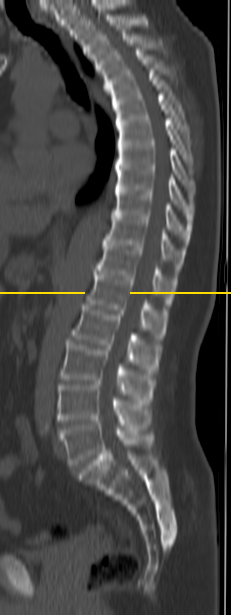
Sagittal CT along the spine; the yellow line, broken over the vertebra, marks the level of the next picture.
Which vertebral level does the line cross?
The slice is at L1.
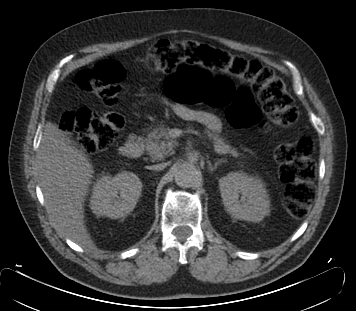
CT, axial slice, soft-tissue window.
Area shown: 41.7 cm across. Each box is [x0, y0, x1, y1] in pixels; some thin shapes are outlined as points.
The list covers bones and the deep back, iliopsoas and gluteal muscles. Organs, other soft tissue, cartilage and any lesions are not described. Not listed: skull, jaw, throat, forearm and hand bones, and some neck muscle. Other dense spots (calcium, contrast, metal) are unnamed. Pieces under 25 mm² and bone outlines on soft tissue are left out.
Part of T12 at outline 188,240 191,240 195,244 187,248 184,254 186,262 182,263 179,260 179,249 175,246 169,246 169,243 174,241 183,245. L1 vertebra: [162, 192, 202, 250]. Left 9th rib at [314, 123, 323, 133]. Left 10th rib at [320, 163, 324, 177]. Left 11th rib: [292, 224, 305, 240]. The left 12th rib is at [237, 252, 260, 258]. Right 9th rib: [34, 127, 40, 147]. Right 10th rib: [37, 187, 42, 204]. Right 11th rib at [67, 241, 81, 251]. The right 12th rib is at [121, 249, 137, 257]. The left deep back muscles are at [189, 245, 248, 280]. Right deep back muscles: [109, 247, 175, 282].